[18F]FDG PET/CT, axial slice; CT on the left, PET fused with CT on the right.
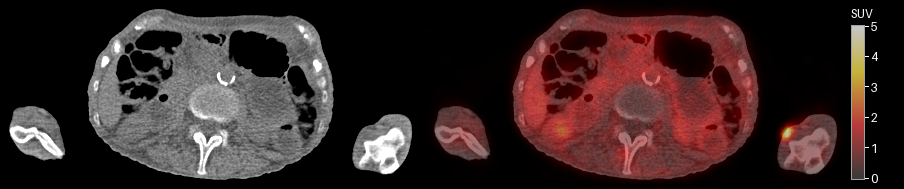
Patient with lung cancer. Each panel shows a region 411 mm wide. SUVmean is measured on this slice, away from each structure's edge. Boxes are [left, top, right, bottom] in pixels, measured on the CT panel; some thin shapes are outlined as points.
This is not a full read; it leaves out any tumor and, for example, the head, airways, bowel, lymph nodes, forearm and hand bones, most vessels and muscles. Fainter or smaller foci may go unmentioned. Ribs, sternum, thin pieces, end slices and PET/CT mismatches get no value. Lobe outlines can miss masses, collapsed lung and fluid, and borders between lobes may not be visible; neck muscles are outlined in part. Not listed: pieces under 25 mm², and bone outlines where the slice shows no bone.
Abdomen.
On this slice:
- Right kidney: [119, 115, 148, 140]; SUVmean 2.0
- Liver: [99, 66, 121, 126]; SUVmean 1.7
- Aorta: [218, 66, 234, 83]; SUVmean 1.4
- Left deep back muscles: [210, 146, 261, 177]; SUVmean 0.8
- Right deep back muscles: [150, 140, 197, 173]; SUVmean 0.8
- Left psoas: [239, 110, 244, 126]
- Right psoas: [165, 97, 184, 125]; SUVmean 1.1
- Left humerus: [360, 128, 406, 164]; SUVmean 0.7
- Right humerus: [10, 125, 61, 155]; SUVmean 0.8
- Vertebrae (parts of two levels): [221, 130, 228, 146] and outline 195,133 201,133 207,143 212,137 221,138 221,142 213,146 206,157 203,174 198,173 201,149 193,139
- Right ribs: [113, 44, 118, 52] and [102, 57, 107, 66] and [93, 81, 98, 89] and [95, 113, 98, 123]
- Left rib: [322, 90, 326, 100]